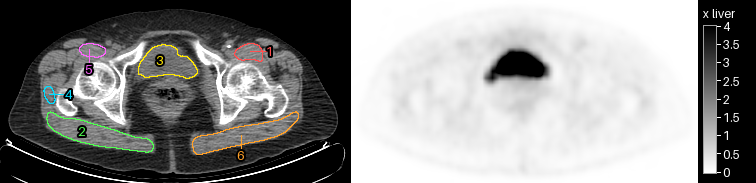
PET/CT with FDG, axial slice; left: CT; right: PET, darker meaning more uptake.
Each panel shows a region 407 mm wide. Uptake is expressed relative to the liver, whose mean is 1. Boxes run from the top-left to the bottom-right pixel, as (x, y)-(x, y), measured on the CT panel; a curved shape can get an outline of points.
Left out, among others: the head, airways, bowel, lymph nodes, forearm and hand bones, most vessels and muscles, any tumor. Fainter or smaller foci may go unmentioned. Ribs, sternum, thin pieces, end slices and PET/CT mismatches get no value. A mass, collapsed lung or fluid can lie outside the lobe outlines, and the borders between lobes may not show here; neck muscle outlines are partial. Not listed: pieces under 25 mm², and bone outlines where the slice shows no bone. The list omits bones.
Pelvis.
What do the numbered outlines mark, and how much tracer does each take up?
1: left iliopsoas muscle, about 0.3 x liver
2: right gluteus maximus, about 0.3 x liver
3: bladder, peak above the display maximum of 4 x liver
4: right gluteus medius
5: right iliopsoas muscle, about 0.4 x liver
6: left gluteus maximus, about 0.2 x liver
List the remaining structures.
Left femoral artery: (225, 40)-(233, 47)
Right femoral artery: (106, 41)-(110, 45)
Left femoral vein: (221, 45)-(227, 51)
Right femoral vein: (112, 43)-(121, 49)